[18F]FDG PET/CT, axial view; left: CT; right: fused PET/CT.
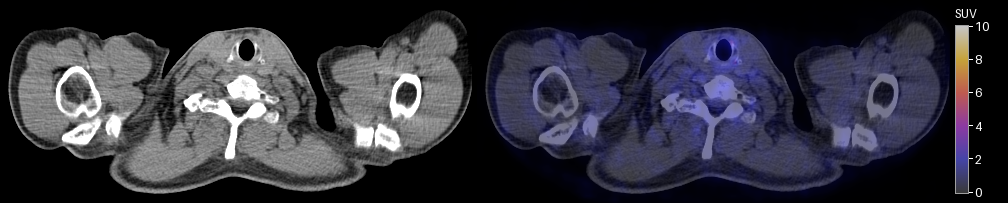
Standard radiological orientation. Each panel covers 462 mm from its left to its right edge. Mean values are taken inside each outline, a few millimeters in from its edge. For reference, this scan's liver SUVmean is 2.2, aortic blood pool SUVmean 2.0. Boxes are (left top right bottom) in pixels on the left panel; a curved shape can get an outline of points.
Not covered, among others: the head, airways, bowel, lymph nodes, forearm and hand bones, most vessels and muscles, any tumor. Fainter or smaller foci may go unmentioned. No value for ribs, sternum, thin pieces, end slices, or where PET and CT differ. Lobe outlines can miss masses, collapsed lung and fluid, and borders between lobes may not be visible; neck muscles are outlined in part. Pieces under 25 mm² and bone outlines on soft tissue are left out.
Level of the thoracic inlet.
Structures:
Left lobe of the thyroid: (259 66 270 74)
Right lobe of the thyroid: (222 51 227 69)
Left paraspinal muscles: (239 121 271 154); mean SUV 0.8
Right paraspinal muscles: (195 117 226 151); mean SUV 0.9
Left clavicle: (354 125 372 145)
Right clavicle: (107 114 128 135)
Left humerus: (390 73 420 118); mean SUV 0.4
Right humerus: (55 66 100 119); mean SUV 0.5
Left scapula: (373 124 399 150); mean SUV 0.6
Right scapula: (63 113 100 144); mean SUV 0.6
Vertebrae (parts of two levels): (226 76 265 99) and (265 96 278 104) and outline 203,100 222,100 236,119 242,119 236,126 232,157 226,157 225,154 233,123 224,114 200,110 and (246 105 278 122) and (249 111 262 116); mean SUV 1.5
Right rib: (184 94 201 109)